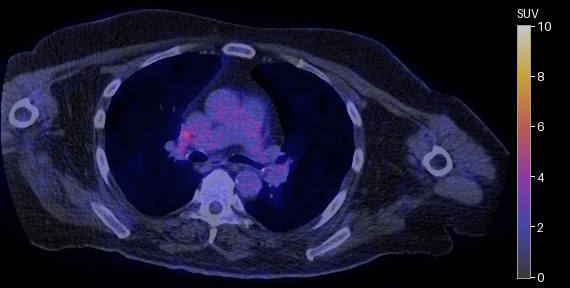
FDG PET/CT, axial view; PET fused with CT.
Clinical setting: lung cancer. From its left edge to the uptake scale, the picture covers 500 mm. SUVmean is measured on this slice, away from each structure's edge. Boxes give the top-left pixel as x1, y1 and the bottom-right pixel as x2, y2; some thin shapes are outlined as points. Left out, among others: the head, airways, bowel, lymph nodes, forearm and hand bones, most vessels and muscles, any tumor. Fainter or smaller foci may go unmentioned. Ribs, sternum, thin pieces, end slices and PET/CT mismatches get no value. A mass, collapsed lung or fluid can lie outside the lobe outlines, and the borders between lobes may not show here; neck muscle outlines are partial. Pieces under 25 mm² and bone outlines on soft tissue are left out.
The slice passes through the chest.
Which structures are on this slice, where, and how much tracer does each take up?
Structures:
- Left lower lobe: x1=246 y1=181 x2=333 y2=231; SUVmean about 0.7
- Right lower lobe: x1=132 y1=168 x2=200 y2=214; SUVmean about 0.7
- Left upper lobe: x1=252 y1=64 x2=353 y2=195; SUVmean about 0.6
- Right upper lobe: x1=106 y1=53 x2=220 y2=201; SUVmean about 0.6
- Aorta: x1=204 y1=88 x2=237 y2=120 and x1=235 y1=168 x2=260 y2=197; SUVmean about 2.4
- Pulmonary artery: outline 248,99 256,99 262,105 260,140 274,163 285,168 285,177 279,183 272,180 272,176 264,172 237,141 211,149 198,149 191,143 197,136 233,119; SUVmean about 2.5
- Left deep back muscles: x1=218 y1=225 x2=251 y2=249; SUVmean about 0.6
- Right deep back muscles: x1=174 y1=221 x2=207 y2=241; SUVmean about 0.8
- Left humerus: x1=423 y1=145 x2=451 y2=175; SUVmean about 0.9
- Right humerus: x1=9 y1=98 x2=37 y2=126; SUVmean about 1.2
- Left scapula: outline 344,227 348,228 349,235 342,242 312,258 307,256 308,250 319,246; SUVmean about 1.1
- Right scapula: outline 94,202 108,209 127,229 128,234 121,237 109,227 95,212 92,206; SUVmean about 1.2
- Sternum: x1=223 y1=43 x2=254 y2=57
- Vertebrae (parts of two levels): x1=181 y1=170 x2=248 y2=227 and x1=209 y1=228 x2=216 y2=241; SUVmean about 1.6
- Right ribs: x1=141 y1=47 x2=179 y2=66 and x1=104 y1=79 x2=119 y2=97 and x1=95 y1=110 x2=103 y2=127 and x1=97 y1=148 x2=108 y2=184 and x1=192 y1=191 x2=198 y2=203
- Left ribs: x1=297 y1=61 x2=330 y2=83 and x1=348 y1=102 x2=360 y2=126 and x1=352 y1=150 x2=362 y2=170 and outline 343,191 345,191 344,198 336,211 322,224 312,229 321,220 321,215 328,205 and x1=234 y1=197 x2=243 y2=212
A focus of increased uptake lies in the chest, right of the midline, next to the pulmonary artery, at x1=183 y1=131 x2=191 y2=141; peak SUV 4.7 in this picture.